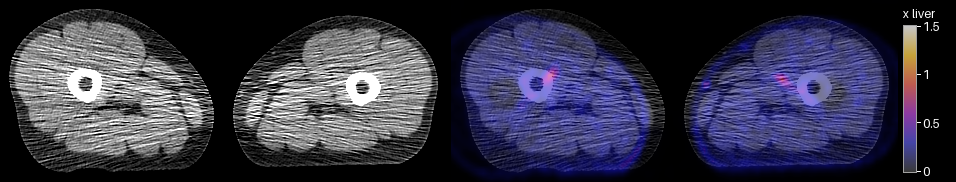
FDG PET/CT, transverse slice; left: CT; right: fused PET/CT.
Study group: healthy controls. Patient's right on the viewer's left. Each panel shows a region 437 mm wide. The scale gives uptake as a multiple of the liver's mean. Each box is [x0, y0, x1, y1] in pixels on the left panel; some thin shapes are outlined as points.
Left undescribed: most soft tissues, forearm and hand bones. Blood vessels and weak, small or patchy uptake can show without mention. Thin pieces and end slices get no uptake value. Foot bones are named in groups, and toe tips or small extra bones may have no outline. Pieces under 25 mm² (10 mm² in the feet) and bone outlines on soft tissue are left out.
The slice passes through the thighs.
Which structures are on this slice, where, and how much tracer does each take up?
Structures:
- Left femur: [345, 72, 380, 105]; mean uptake 0.2 times the liver's
- Right femur: [67, 68, 102, 102]; mean uptake 0.3 times the liver's